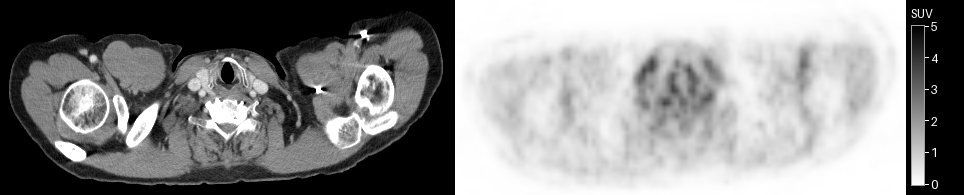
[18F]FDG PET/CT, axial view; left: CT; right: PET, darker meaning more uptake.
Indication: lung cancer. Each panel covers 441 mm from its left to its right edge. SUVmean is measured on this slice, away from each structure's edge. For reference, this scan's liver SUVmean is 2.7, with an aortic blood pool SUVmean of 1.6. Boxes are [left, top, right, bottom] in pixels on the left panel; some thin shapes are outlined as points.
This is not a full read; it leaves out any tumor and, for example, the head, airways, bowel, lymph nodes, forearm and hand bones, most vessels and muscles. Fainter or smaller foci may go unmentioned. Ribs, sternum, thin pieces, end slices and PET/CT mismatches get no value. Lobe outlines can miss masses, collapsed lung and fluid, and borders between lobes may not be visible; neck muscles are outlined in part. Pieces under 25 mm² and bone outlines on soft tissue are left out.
Level of the lower cervical spine.
| Structure | Location | Uptake |
|---|---|---|
| left thyroid lobe | [248, 73, 254, 84] | - |
| right thyroid lobe | [197, 69, 210, 91] | - |
| left deep back muscles (part) | [237, 132, 262, 159] | SUVmean 1.1 |
| right deep back muscles (part) | [190, 134, 219, 159] | SUVmean 1.1 |
| left clavicle | [324, 114, 361, 146] | SUVmean 0.8 |
| right clavicle | [124, 104, 157, 147] | SUVmean 0.7 |
| left humerus | [355, 65, 394, 117] | SUVmean 0.5 |
| right humerus | [60, 80, 109, 133] | SUVmean 0.6 |
| left scapula | [356, 111, 397, 134] | SUVmean 0.6 |
| right scapula | outline 116,96 122,98 127,109 128,130 124,138 116,132 95,133 101,127 109,132 116,127 118,117 113,103 and [56, 141, 85, 161] | SUVmean 0.7 |
| cervical vertebrae (parts of two levels) | [214, 99, 257, 122] and outline 206,105 211,105 216,109 220,117 220,121 216,125 224,134 229,134 228,138 214,127 201,127 189,121 189,117 211,120 212,117 and [237, 115, 257, 128] and [237, 128, 251, 133] | - |